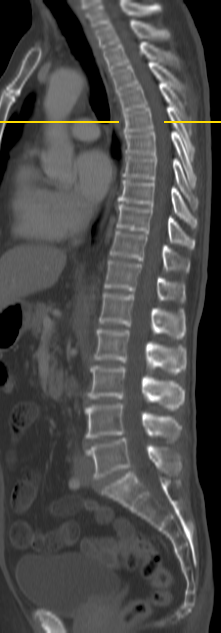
Sagittal CT along the spine; the yellow line, broken over the vertebra, marks the level of the next picture.
The line runs through the body of T6.
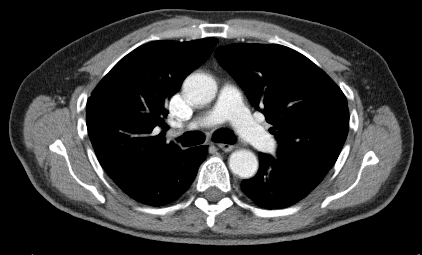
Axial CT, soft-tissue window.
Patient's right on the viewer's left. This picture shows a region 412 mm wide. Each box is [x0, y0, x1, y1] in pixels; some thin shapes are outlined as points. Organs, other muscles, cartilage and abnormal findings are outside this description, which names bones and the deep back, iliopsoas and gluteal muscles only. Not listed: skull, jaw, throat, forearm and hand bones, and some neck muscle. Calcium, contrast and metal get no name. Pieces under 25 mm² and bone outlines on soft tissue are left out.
[{"structure": "part of T5", "location": "[207, 217, 213, 226]"}, {"structure": "T6", "location": "[198, 158, 229, 191] and [194, 200, 232, 216]"}, {"structure": "left rib 3", "location": "[273, 36, 318, 65]"}, {"structure": "left rib 4", "location": "[341, 83, 352, 99]"}, {"structure": "left rib 5", "location": "[350, 110, 357, 131]"}, {"structure": "left rib 6", "location": "[331, 146, 347, 179]"}, {"structure": "left rib 7", "location": "outline 232,195 243,204 259,210 298,208 286,214 258,216 249,208 237,203"}, {"structure": "right rib 3", "location": "[104, 41, 144, 74]"}, {"structure": "right rib 4", "location": "[77, 93, 86, 111]"}, {"structure": "right rib 5", "location": "[77, 120, 86, 137]"}, {"structure": "right rib 6", "location": "[88, 150, 110, 188]"}, {"structure": "right rib 7", "location": "[148, 197, 192, 213]"}, {"structure": "sternum", "location": "[199, 24, 228, 36]"}, {"structure": "left scapula", "location": "outline 369,151 373,152 377,161 362,169 357,182 350,190 323,206 325,199 344,183 348,184 356,180 364,156"}, {"structure": "right scapula", "location": "outline 56,140 62,143 75,176 81,182 93,186 103,201 77,181 71,174 65,157 50,148"}, {"structure": "left paraspinal muscles", "location": "[218, 209, 253, 229]"}, {"structure": "right paraspinal muscles", "location": "[173, 209, 206, 228]"}]